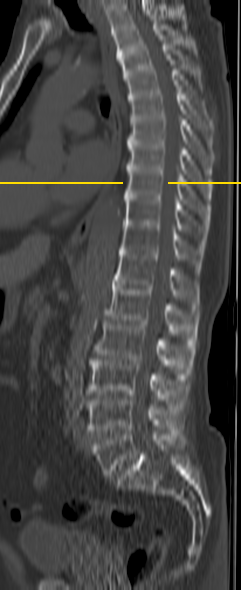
The yellow line on this side view shows where the following axial slice lies.
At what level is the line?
Level: T9.
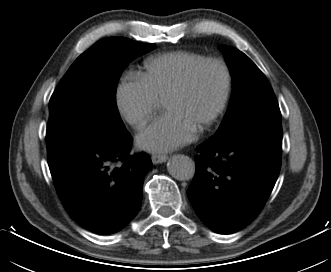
Axial CT, soft-tissue window.
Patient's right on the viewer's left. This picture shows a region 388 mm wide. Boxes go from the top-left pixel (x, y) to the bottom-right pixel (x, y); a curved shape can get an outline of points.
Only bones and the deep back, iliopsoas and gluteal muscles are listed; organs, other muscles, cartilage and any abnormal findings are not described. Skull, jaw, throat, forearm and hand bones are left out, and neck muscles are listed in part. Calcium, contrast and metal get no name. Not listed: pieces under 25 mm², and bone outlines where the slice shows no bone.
Anatomy:
- Part of T8: (163, 229) to (168, 247)
- T9 vertebra: (135, 176) to (194, 234)
- Left 5th rib: (246, 49) to (267, 74)
- Left 6th rib: (279, 98) to (287, 117)
- Left 7th rib: (282, 136) to (288, 152)
- Left 8th rib: (271, 176) to (282, 201)
- Left 9th rib: (208, 232) to (238, 242)
- Right 6th rib: (44, 85) to (53, 103)
- Right 7th rib: (39, 122) to (45, 139)
- Right 8th rib: (42, 161) to (51, 183)
- Right 9th rib: (82, 231) to (121, 244) and (133, 224) to (137, 229)
- Sternum: (150, 26) to (174, 42)
- Left deep back muscles: (170, 229) to (203, 247)
- Right deep back muscles: (129, 228) to (161, 248)